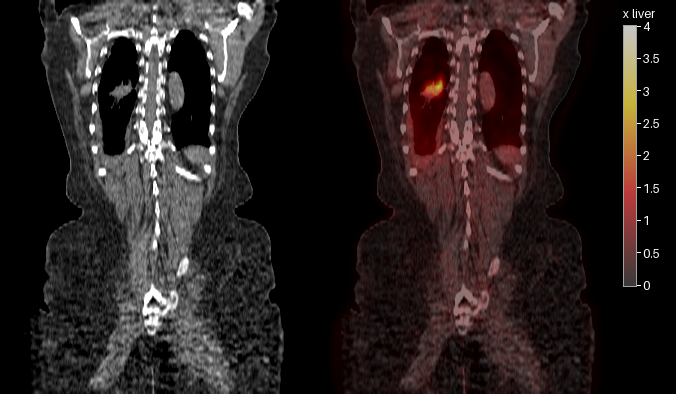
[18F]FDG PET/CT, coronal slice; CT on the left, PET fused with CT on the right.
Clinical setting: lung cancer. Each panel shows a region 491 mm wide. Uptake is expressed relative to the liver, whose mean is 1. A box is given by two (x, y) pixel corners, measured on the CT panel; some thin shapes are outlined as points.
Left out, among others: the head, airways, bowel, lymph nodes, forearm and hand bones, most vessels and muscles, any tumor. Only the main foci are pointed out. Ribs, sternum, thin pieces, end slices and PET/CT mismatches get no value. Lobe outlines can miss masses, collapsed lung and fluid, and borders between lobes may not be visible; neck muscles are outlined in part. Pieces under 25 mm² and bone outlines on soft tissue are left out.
The plane lies in the back part of the trunk.
On this slice:
- Left lower lobe: (169, 47)-(210, 149); mean uptake 0.3 times the liver's
- Right lower lobe: outline (133, 59) (135, 59) (136, 66) (136, 80) (134, 71) (125, 71) (121, 77) (111, 77) (106, 96) (104, 99) (100, 99) (99, 102) (100, 78) (102, 77) (103, 69) (108, 69) (109, 66) (126, 66) (127, 63) (132, 63) and (130, 97)-(135, 102)
- Left upper lobe: (174, 31)-(205, 58); mean uptake 0.3 times the liver's
- Right upper lobe: (103, 38)-(135, 68); mean uptake 0.3 times the liver's
- Spleen: (185, 147)-(206, 165)
- Aorta: (169, 72)-(184, 112); mean uptake 0.7 times the liver's
- Left deep back muscles: (156, 159)-(198, 290) and (156, 6)-(173, 33); mean uptake 0.3 times the liver's
- Right deep back muscles: (114, 153)-(153, 293) and (133, 9)-(151, 40); mean uptake 0.3 times the liver's
- Left gluteus maximus: (166, 269)-(231, 393); mean uptake 0.3 times the liver's
- Right gluteus maximus: (92, 288)-(137, 387); mean uptake 0.3 times the liver's
- Left ilium: (177, 260)-(187, 274)
- Sacrum and coccyx: (142, 285)-(177, 334); mean uptake 0.4 times the liver's
- Left scapula: outline (234, 19) (236, 19) (235, 27) (232, 33) (228, 34) (225, 41) (225, 74) (223, 80) (218, 80) (218, 75) (222, 74) (224, 65) (222, 34) (217, 33) (216, 30) (209, 30) (204, 25) (211, 25) (212, 28) (222, 31) and (238, 3)-(251, 18)
- Right scapula: outline (106, 28) (108, 28) (108, 33) (105, 34) (105, 37) (99, 37) (98, 40) (95, 40) (94, 43) (90, 44) (88, 77) (86, 74) (88, 47) (85, 38) (90, 38) (91, 41) (92, 38) (97, 38) (98, 34) (101, 34) (102, 31) (106, 30) and (72, 19)-(82, 37)
- Vertebrae (parts of 15 levels): (153, 16)-(155, 21) and (151, 28)-(157, 37) and (136, 31)-(142, 40) and (145, 31)-(170, 46) and (158, 44)-(163, 55) and (142, 47)-(150, 55) and (146, 63)-(148, 74) and (158, 63)-(161, 77) and (143, 78)-(147, 90) and (156, 78)-(160, 93) and (142, 94)-(146, 102) and (156, 94)-(159, 105) and (141, 106)-(144, 115) and (156, 109)-(159, 118) and (138, 122)-(147, 143) and (153, 122)-(161, 143) and (144, 141)-(166, 162) and (137, 144)-(143, 149) and (161, 156)-(164, 162) and (150, 163)-(156, 177) and (153, 181)-(157, 193) and (155, 200)-(159, 215) and (155, 219)-(159, 234) and (152, 241)-(156, 249)
- Right ribs: (108, 28)-(135, 40) and (100, 47)-(105, 55) and (136, 47)-(140, 49) and (139, 56)-(144, 65) and (95, 66)-(99, 74) and (140, 75)-(143, 80) and (92, 84)-(96, 93) and (138, 91)-(142, 96) and (92, 103)-(95, 115) and (136, 103)-(140, 115) and (135, 122)-(138, 127) and (89, 125)-(93, 133) and (128, 144)-(134, 152) and (92, 147)-(96, 152) and (99, 169)-(104, 174)
- Left ribs: (171, 28)-(176, 37) and (200, 34)-(207, 43) and (166, 47)-(170, 49) and (207, 53)-(211, 58) and (163, 59)-(166, 68) and (210, 69)-(214, 77) and (161, 75)-(164, 83) and (212, 84)-(214, 93) and (160, 91)-(164, 99) and (210, 103)-(214, 115) and (160, 106)-(164, 115) and (210, 125)-(214, 133) and (163, 125)-(168, 130) and (168, 144)-(174, 149) and (210, 147)-(214, 155) and (205, 166)-(209, 174) and (176, 166)-(198, 180)
A focus of increased uptake lies in the right lung field, at (113, 78)-(132, 96); peak uptake 2.9 times the liver's mean.